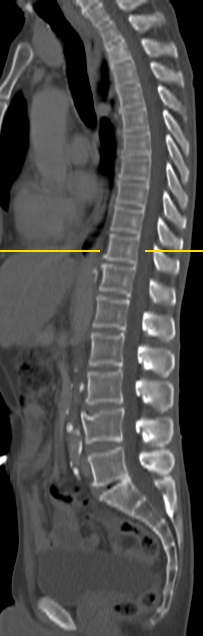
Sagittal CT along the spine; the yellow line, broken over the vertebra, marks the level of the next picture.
The slice is at T11.
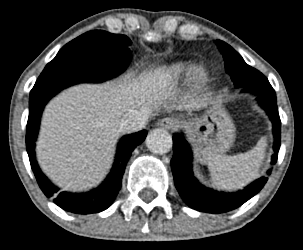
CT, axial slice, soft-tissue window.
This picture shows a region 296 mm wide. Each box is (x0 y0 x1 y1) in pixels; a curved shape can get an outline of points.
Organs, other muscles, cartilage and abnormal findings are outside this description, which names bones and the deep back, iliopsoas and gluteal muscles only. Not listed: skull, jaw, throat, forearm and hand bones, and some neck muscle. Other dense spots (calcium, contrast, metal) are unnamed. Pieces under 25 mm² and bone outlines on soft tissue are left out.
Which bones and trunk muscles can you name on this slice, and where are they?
T11 vertebra: (122 156 172 220). Left 6th rib at (239 49 253 65). Left 7th rib: (268 73 278 89). Left 8th rib: (279 107 286 123). Left 9th rib: (279 144 284 163). The left 10th rib is at (231 195 258 217). Left 11th rib at (183 207 200 216). Right 6th rib at (45 46 59 62). The right 7th rib is at (25 76 35 91). Right 8th rib: (22 109 27 128). Right 9th rib at (22 152 30 175). The right 10th rib is at (48 203 72 219). The right 11th rib is at (97 201 121 217). Left deep back muscles: (151 212 207 232). The right deep back muscles are at (93 212 143 232).